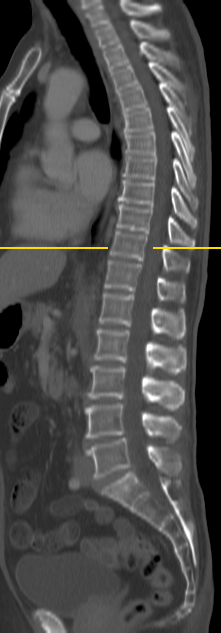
The yellow line on this side view shows where the following axial slice lies.
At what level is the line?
The slice is at T11.
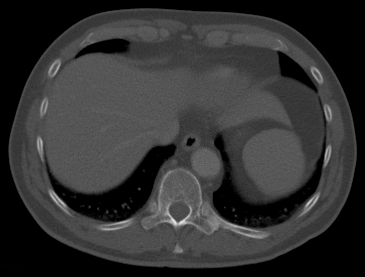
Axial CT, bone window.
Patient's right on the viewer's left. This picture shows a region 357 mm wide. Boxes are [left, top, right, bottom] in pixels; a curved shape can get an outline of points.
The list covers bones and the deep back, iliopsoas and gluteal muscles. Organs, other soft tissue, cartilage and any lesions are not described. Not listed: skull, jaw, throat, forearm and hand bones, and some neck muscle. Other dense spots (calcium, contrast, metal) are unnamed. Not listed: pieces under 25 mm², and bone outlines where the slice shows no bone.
On this slice:
Part of T10: [174, 244, 182, 252]
T11 vertebra: [141, 168, 214, 233]
Left 6th rib: [272, 39, 287, 50]
Left 7th rib: [311, 67, 322, 84]
Left 8th rib: [325, 105, 331, 121]
Left 9th rib: [323, 145, 330, 167]
Left 10th rib: [298, 193, 319, 216]
Left 11th rib: outline 205,204 223,221 251,230 264,231 267,235 258,238 217,226 203,213
Right 6th rib: [80, 33, 93, 44]
Right 7th rib: [48, 59, 59, 76]
Right 8th rib: [40, 97, 47, 116]
Right 9th rib: [37, 136, 43, 161]
Right 10th rib: [49, 190, 73, 216]
Right 11th rib: [97, 219, 133, 229] and [151, 202, 155, 210]
Left deep back muscles: [183, 230, 245, 253]
Right deep back muscles: [112, 227, 173, 249]